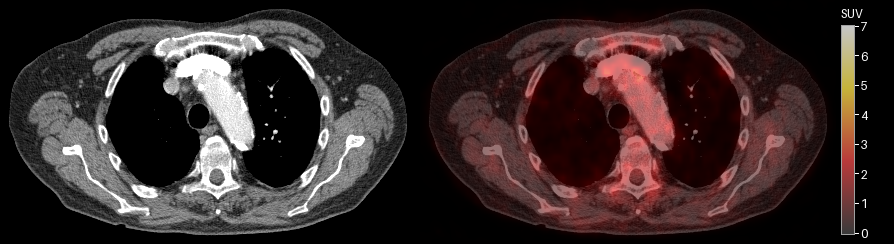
PET/CT with FDG, transverse slice; left: CT; right: fused PET/CT.
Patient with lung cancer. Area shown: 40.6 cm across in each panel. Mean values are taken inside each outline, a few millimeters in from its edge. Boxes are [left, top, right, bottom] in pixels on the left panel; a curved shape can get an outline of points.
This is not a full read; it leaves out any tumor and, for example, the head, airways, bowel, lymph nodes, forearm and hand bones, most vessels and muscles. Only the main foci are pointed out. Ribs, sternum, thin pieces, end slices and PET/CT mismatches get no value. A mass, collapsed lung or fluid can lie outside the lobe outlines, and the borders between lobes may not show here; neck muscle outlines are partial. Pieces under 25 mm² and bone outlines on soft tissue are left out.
Chest.
The left lower lobe is at [269, 184, 285, 186]. Left upper lobe [242, 50, 320, 183]: SUVmean 0.5. Right upper lobe, [107, 58, 198, 186], SUVmean 0.6. Aorta [201, 73, 252, 144]: SUVmean 1.7. The left deep back muscles are at [222, 192, 254, 212], SUVmean 1.1. Right deep back muscles [179, 192, 213, 213]: SUVmean 1.1. Left scapula at outline 350,135 362,136 364,140 359,146 348,150 342,158 338,172 316,189 313,197 307,202 307,209 290,215 291,210 303,205 314,188 337,169. Right scapula: outline 73,145 81,148 87,170 94,180 129,205 147,208 148,211 120,211 118,200 88,177 82,159 76,154 63,153 64,147. Sternum at [172, 32, 244, 56]. Vertebrae (parts of two levels) [207, 136, 221, 143] and [182, 145, 240, 197]: SUVmean 1.8. Right ribs: [105, 64, 123, 95] and [99, 125, 106, 143] and [109, 153, 120, 169] and [190, 163, 198, 175] and [133, 185, 157, 197]. Left ribs at [290, 47, 314, 77] and [321, 96, 328, 114] and [319, 128, 328, 147] and [301, 165, 317, 186].